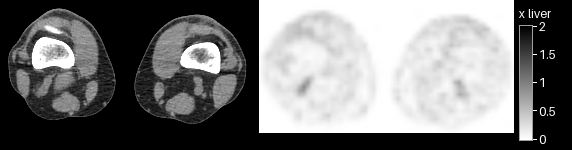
18F-FDG PET/CT, axial view; CT on the left, PET in inverted gray scale on the right.
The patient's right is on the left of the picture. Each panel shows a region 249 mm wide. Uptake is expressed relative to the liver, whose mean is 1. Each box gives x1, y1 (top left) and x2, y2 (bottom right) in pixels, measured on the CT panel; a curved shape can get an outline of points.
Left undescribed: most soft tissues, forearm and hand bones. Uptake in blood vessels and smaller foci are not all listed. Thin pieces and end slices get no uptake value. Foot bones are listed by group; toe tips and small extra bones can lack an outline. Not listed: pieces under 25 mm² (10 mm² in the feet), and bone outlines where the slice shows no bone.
At or near the knees.
| Structure | Location | Uptake |
|---|---|---|
| left femur | x1=180 y1=42 x2=220 y2=73 | mean uptake 0.2 times the liver's |
| right femur | x1=32 y1=37 x2=74 y2=68 | mean uptake 0.1 times the liver's |
| right patella | x1=44 y1=23 x2=60 y2=32 | - |